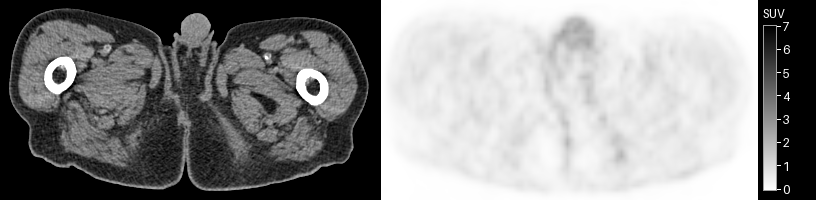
FDG PET/CT, transverse slice; CT on the left, PET in inverted gray scale on the right.
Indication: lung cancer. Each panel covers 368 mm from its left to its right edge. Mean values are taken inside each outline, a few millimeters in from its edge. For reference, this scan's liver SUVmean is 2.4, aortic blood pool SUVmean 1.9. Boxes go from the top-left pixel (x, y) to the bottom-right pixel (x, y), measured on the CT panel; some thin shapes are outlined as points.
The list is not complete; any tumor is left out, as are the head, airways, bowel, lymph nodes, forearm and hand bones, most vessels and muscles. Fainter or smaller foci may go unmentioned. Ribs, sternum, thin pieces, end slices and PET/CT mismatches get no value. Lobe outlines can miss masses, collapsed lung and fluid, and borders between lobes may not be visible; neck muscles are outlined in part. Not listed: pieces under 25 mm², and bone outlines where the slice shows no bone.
Upper thighs.
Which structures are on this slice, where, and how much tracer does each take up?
| Structure | Location | Uptake |
|---|---|---|
| left gluteus maximus | (275, 120) to (316, 157) | SUVmean 0.6 |
| right gluteus maximus | (61, 109) to (123, 162) | SUVmean 0.6 |
| left femur | (296, 68) to (328, 105) | SUVmean 0.4 |
| right femur | (44, 57) to (75, 94) | SUVmean 0.6 |